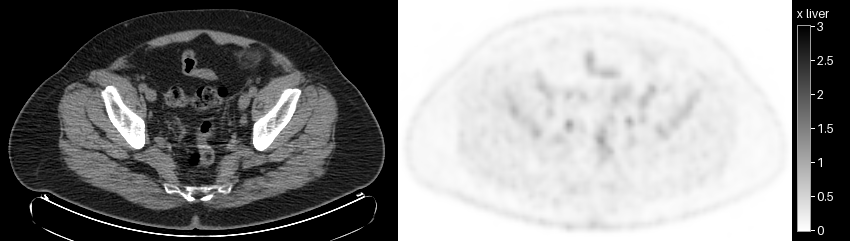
FDG PET/CT, transverse slice; left: CT; right: PET, darker meaning more uptake.
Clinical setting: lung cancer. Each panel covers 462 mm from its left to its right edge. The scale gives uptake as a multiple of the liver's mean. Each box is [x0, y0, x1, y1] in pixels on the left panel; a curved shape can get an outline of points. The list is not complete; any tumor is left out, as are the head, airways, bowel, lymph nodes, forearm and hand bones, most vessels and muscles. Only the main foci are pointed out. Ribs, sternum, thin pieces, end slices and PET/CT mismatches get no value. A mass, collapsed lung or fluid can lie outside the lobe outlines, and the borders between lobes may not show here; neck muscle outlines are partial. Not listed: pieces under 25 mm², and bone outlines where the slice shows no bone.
Pelvis.
The left external iliac artery is at [249, 87, 256, 95]. Right external iliac artery: [138, 84, 146, 91]. The left external iliac vein is at [238, 94, 250, 110]. Right external iliac vein at [145, 89, 155, 101]. Left gluteus maximus [227, 151, 325, 205]: mean uptake 0.2 times the liver's. Right gluteus maximus, [61, 142, 167, 208], mean uptake 0.3 times the liver's. Left gluteus medius, [270, 94, 333, 161], mean uptake 0.2 times the liver's. Right gluteus medius, [61, 95, 104, 149], mean uptake 0.3 times the liver's. Left gluteus minimus, outline 307,91 318,95 304,123 287,139 277,142 277,136 292,118 302,95, mean uptake 0.2 times the liver's. Right gluteus minimus outline 87,91 98,95 104,114 123,138 123,144 106,136 93,122 87,111: mean uptake 0.3 times the liver's. Left iliopsoas, [252, 73, 296, 118], mean uptake 0.2 times the liver's. The right iliopsoas is at [96, 73, 144, 116], mean uptake 0.3 times the liver's. Left ilium, [253, 89, 300, 150], mean uptake 0.5 times the liver's. The right ilium is at [101, 87, 144, 148], mean uptake 0.5 times the liver's. The sacrum is at [164, 184, 231, 200].